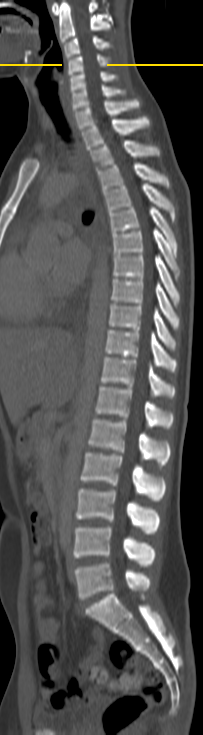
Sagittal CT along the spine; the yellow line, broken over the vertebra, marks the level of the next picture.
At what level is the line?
Level: C4.
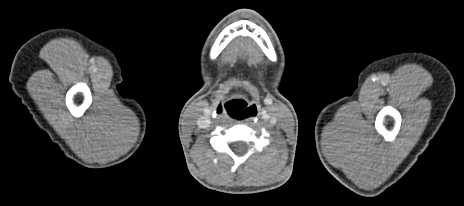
CT, axial slice, soft-tissue window.
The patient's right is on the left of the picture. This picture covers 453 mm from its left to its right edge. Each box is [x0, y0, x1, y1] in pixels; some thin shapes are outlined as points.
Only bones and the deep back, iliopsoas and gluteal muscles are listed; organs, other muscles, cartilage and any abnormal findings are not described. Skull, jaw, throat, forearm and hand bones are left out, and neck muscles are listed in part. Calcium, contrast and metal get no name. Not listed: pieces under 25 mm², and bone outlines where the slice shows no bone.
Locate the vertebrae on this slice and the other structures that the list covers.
Structures:
- C4 vertebra: outline 234,125 245,125 251,128 257,139 260,138 261,128 263,128 268,133 265,136 268,143 264,144 260,151 255,149 251,152 232,171 235,164 234,158 222,149 220,151 215,149 211,139 218,135 212,134 215,128 222,128 220,135 217,136 222,139 226,130
- Left humerus: [375, 107, 400, 142]
- Right humerus: [66, 83, 91, 117]